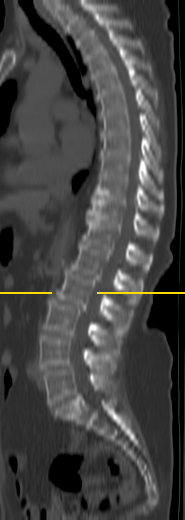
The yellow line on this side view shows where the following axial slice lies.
The line crosses the L2 vertebral body.
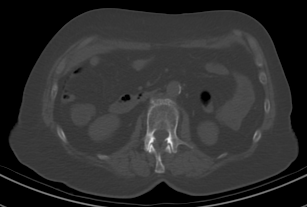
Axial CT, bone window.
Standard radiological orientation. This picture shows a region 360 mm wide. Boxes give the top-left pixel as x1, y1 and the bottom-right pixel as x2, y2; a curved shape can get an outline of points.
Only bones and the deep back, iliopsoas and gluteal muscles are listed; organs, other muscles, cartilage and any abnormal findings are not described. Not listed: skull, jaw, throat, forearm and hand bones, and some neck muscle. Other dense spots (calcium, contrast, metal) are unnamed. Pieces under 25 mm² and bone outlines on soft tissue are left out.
| Structure | Location |
|---|---|
| part of L1 | x1=148 y1=145 x2=164 y2=172 and x1=166 y1=146 x2=170 y2=152 |
| L2 vertebra | x1=144 y1=101 x2=191 y2=152 |
| left 9th rib | x1=261 y1=76 x2=266 y2=83 |
| left 10th rib | x1=264 y1=99 x2=269 y2=112 |
| left 11th rib | x1=253 y1=131 x2=260 y2=141 |
| left 12th rib | x1=218 y1=153 x2=226 y2=157 |
| right 10th rib | x1=51 y1=89 x2=56 y2=97 |
| right 11th rib | x1=57 y1=127 x2=65 y2=141 |
| right 12th rib | x1=98 y1=154 x2=107 y2=159 |
| left deep back muscles | x1=166 y1=148 x2=207 y2=175 |
| right deep back muscles | x1=113 y1=150 x2=153 y2=175 |
| left psoas | x1=180 y1=113 x2=188 y2=137 |
| right psoas | x1=133 y1=119 x2=140 y2=138 |